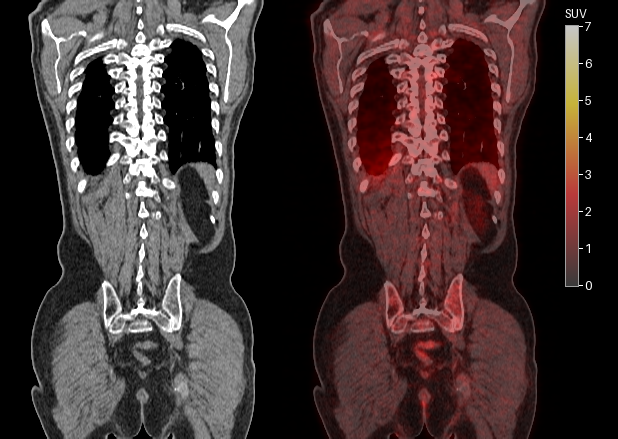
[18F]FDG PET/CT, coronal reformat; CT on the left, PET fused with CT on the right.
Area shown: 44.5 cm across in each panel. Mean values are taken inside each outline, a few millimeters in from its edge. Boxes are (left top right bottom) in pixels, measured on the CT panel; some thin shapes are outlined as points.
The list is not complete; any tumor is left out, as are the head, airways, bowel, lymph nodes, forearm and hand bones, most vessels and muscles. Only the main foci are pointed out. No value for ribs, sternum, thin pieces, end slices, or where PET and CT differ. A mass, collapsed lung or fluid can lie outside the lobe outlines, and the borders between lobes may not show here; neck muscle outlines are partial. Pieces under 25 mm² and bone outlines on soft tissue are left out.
The plane lies in the back part of the trunk.
| Structure | Location | Uptake |
|---|---|---|
| left lower lobe | (160 56 215 170) | SUVmean about 1.0 |
| right lower lobe | (74 77 114 172) | SUVmean about 1.1 |
| left upper lobe | (169 38 206 74) | - |
| right upper lobe | (85 58 108 80) | - |
| spleen | (194 163 214 190) | SUVmean about 1.9 |
| left deep back muscles | (144 199 183 303) and (143 0 164 38) | SUVmean about 1.0 |
| right deep back muscles | (87 173 138 307) and (114 4 136 44) | SUVmean about 0.9 |
| left gluteus maximus | (185 300 242 434) | SUVmean about 0.8 |
| right gluteus maximus | (55 302 120 436) | SUVmean about 0.7 |
| left gluteus medius | (181 281 197 303) | SUVmean about 0.7 |
| left ilium | (163 274 180 329) | SUVmean about 1.9 |
| right ilium | (101 280 119 324) | SUVmean about 1.5 |
| sacrum | (109 298 171 333) | SUVmean about 1.4 |
| left scapula | outline 238,0 252,0 252,1 251,3 244,3 243,4 242,7 239,9 237,13 237,16 234,19 234,22 231,23 231,25 229,26 229,29 226,32 226,37 228,38 231,47 231,55 229,62 229,72 228,73 228,82 227,83 227,97 226,100 224,100 224,88 226,83 227,69 229,63 229,47 226,42 226,30 224,29 222,25 218,25 215,22 209,22 208,20 205,20 205,19 206,17 209,17 210,15 212,15 213,17 218,19 219,21 224,21 227,17 230,16 233,9 237,7 | SUVmean about 1.0 |
| right scapula | outline 44,19 56,38 66,38 70,34 86,32 86,35 74,35 69,40 61,40 58,43 59,57 56,64 56,76 58,77 59,91 55,76 55,62 58,53 53,39 43,33 41,23 | SUVmean about 1.0 |
| vertebrae (parts of 17 levels) | (136 8 141 14) and (138 21 142 29) and (156 24 162 35) and (135 32 145 42) and (118 39 126 50) and (130 39 159 55) and (116 53 156 70) and (143 69 153 80) and (120 71 135 85) and (144 81 151 93) and (123 84 134 100) and (143 98 152 115) and (124 99 136 119) and (142 116 153 134) and (121 118 138 136) and (119 135 157 157) and (120 156 159 175) and (151 169 159 183) and (123 174 129 183) and (135 182 151 196) and (153 189 159 200) and (125 193 129 198) and (138 201 148 217) and (156 212 159 218) and (140 223 147 237) and (139 244 143 260) and (136 265 142 280) and (137 281 141 294) | SUVmean about 1.6 |
| right ribs | (89 34 103 42) and outline 112,39 116,41 113,48 106,48 105,50 85,55 74,65 74,60 78,54 95,49 and (105 54 117 63) and (109 68 122 78) and (69 69 82 80) and (69 83 80 97) and (115 83 125 91) and (115 98 125 108) and (66 101 74 113) and (113 114 122 123) and (66 118 72 132) and (110 131 121 142) and (66 139 72 151) and (108 154 118 164) and (71 158 77 172) and (78 180 84 192) | - |
| left ribs | outline 167,24 179,24 180,26 190,28 201,34 204,42 200,38 193,37 182,31 174,31 173,29 168,31 166,27 and (161 39 170 48) and (203 49 213 59) and (155 54 163 63) and (207 66 215 76) and (153 68 161 76) and (152 81 159 91) and (210 84 217 95) and (152 98 159 108) and (212 101 218 113) and (155 113 162 123) and (212 120 218 134) and (157 129 164 140) and (216 143 221 157) and (160 152 166 158) and (217 169 222 183) and (163 178 173 187) and (213 191 217 203) and (212 218 214 222) | - |